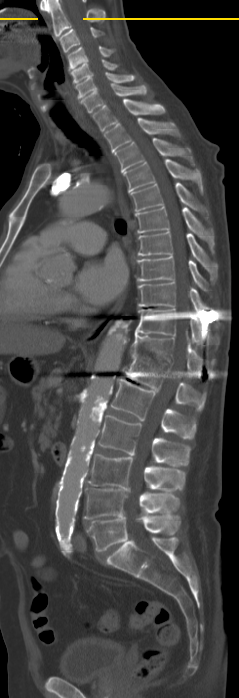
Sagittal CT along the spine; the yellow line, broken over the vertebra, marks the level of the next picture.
The line crosses the C2 vertebral body.
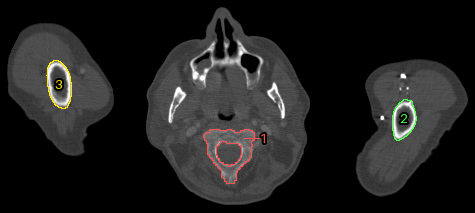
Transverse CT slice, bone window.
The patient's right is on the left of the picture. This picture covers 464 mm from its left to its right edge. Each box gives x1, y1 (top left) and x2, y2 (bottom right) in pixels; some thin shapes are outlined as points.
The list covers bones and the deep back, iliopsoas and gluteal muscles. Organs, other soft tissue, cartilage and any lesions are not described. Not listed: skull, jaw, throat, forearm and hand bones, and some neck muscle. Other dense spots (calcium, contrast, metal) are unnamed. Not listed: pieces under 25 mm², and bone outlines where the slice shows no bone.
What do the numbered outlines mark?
1: C2 vertebra
2: left humerus
3: right humerus